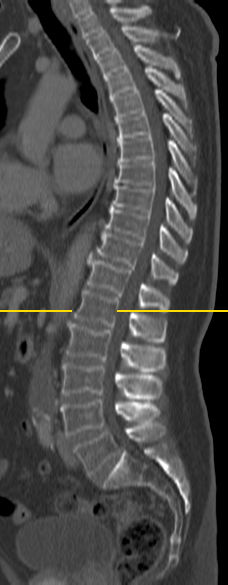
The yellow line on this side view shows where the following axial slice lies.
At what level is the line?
The line crosses the L1 vertebral body.
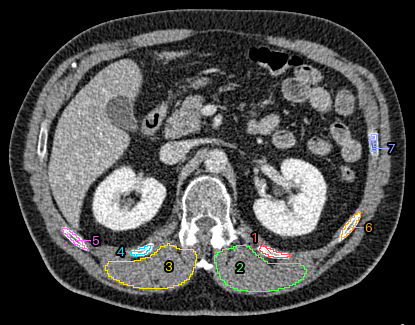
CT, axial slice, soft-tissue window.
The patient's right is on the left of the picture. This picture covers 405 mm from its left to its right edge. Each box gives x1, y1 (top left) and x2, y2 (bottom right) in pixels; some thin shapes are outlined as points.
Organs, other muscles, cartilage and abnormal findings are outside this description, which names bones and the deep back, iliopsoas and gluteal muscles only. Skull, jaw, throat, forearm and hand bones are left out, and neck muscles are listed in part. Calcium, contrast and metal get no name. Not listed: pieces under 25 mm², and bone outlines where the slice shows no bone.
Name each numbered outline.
1: left rib 12
2: left paraspinal muscles
3: right paraspinal muscles
4: right rib 12
5: right rib 11
6: left rib 11
7: left rib 10
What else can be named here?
Part of T12: x1=197 y1=260 x2=210 y2=268 and x1=211 y1=235 x2=219 y2=247
L1: x1=179 y1=175 x2=238 y2=247
Right rib 10: x1=37 y1=128 x2=46 y2=154